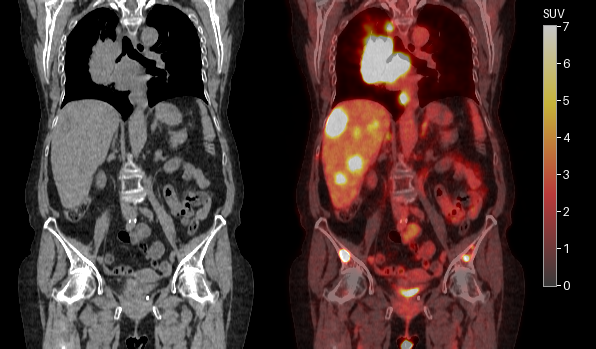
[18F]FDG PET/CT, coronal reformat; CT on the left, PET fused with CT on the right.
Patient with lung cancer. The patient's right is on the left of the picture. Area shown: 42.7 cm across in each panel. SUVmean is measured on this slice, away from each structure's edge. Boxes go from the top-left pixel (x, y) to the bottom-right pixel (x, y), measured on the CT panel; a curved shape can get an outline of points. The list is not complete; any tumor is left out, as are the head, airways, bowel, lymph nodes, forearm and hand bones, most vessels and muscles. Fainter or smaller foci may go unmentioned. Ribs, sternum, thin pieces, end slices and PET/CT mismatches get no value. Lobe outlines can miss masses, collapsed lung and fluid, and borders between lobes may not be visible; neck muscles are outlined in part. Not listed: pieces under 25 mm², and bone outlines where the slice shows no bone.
The plane lies in the middle of the trunk.
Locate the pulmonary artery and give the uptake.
Outline (146, 51) (151, 51) (152, 53) (157, 54) (159, 56) (159, 59) (164, 63) (164, 66) (161, 66) (157, 59) (148, 59) (144, 55); SUVmean 2.2.
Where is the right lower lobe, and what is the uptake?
At (62, 77) to (131, 118); SUVmean 0.7.
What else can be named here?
Right inferior pubic (ischiopubic) ramus: (114, 307) to (120, 318)
Right iliac artery: (97, 256) to (101, 260)
Right iliac vein: (98, 260) to (101, 264)
Right iliopsoas: outline (101, 216) (106, 217) (106, 223) (93, 260) (90, 262) (68, 243) (66, 237) (78, 240) (82, 244) (91, 244) (96, 224) and (69, 305) to (76, 315); SUVmean 0.8
Stomach: (155, 103) to (181, 125); SUVmean 1.8
Left gluteus minimus: (204, 240) to (215, 281); SUVmean 0.8
Right femur: (52, 274) to (93, 304) and (61, 344) to (64, 348); SUVmean 0.6
Aorta: (129, 107) to (143, 153) and (141, 28) to (157, 45); SUVmean 2.5
Left external iliac vein: (169, 254) to (173, 262)
Right ribs: (93, 0) to (104, 6) and (110, 2) to (117, 8) and (69, 21) to (76, 29) and (61, 37) to (64, 45) and (59, 46) to (62, 52) and (59, 58) to (62, 60) and (58, 63) to (62, 73) and (60, 75) to (64, 85) and (59, 91) to (64, 102) and (52, 118) to (56, 127) and (45, 146) to (47, 155)
Right upper lobe: (65, 9) to (117, 69); SUVmean 1.0
Right gluteus minimus: (53, 237) to (67, 281); SUVmean 0.7
Left inferior pubic (ischiopubic) ramus: (152, 307) to (160, 320)
Left adrenal gland: (151, 119) to (160, 132)
Inferior vena cava: (120, 200) to (128, 209)
Left ilium and acetabulum: outline (215, 216) (221, 216) (225, 223) (213, 235) (206, 246) (201, 260) (203, 273) (185, 274) (175, 282) (175, 292) (171, 292) (173, 275) (180, 261) (206, 238) (215, 223); SUVmean 1.1 outside the focus
Right gluteus medius: (37, 231) to (53, 288); SUVmean 0.9
Left common iliac artery: (140, 207) to (152, 218)
Urinary bladder: (144, 284) to (155, 292)
Right middle lobe: (65, 67) to (89, 78)
Left lower lobe: (146, 60) to (206, 106); SUVmean 0.7
Right scapula: outline (51, 0) (73, 1) (64, 1) (54, 18) (46, 78) (43, 67) (46, 39) (45, 4); SUVmean 0.8
Right common iliac artery: (126, 212) to (135, 229)
Pancreas: (169, 130) to (187, 146); SUVmean 1.4
Left scapula: outline (202, 0) (215, 0) (214, 10) (217, 14) (222, 47) (219, 71) (218, 51) (210, 12); SUVmean 1.0
Right common iliac vein: (123, 212) to (129, 218)
Liver: (51, 100) to (118, 208); SUVmean 3.2
Right humerus: (42, 0) to (50, 3)
Left iliopsoas: outline (152, 198) (169, 217) (175, 231) (177, 247) (211, 228) (206, 238) (182, 259) (178, 259) (173, 247) (166, 238) and (196, 305) to (202, 315); SUVmean 0.9
Vertebrae (parts of six levels): (109, 0) to (125, 4) and (136, 0) to (146, 3) and (118, 4) to (143, 22) and (125, 23) to (139, 32) and (123, 156) to (137, 171) and (121, 175) to (141, 194) and (126, 196) to (142, 202); SUVmean 1.4
Left gluteus medius: (216, 228) to (228, 280); SUVmean 0.8
Left kidney: (163, 158) to (180, 173)
Left atrium: (127, 77) to (141, 88)
Left ribs: (145, 0) to (153, 6) and (188, 16) to (197, 22) and (198, 28) to (201, 34) and (201, 37) to (204, 43) and (201, 47) to (205, 53) and (202, 58) to (206, 66) and (201, 70) to (206, 81) and (204, 91) to (209, 104) and (213, 118) to (218, 129)
Left femur: (179, 272) to (215, 304); SUVmean 0.6
Left upper lobe: (146, 5) to (200, 64); SUVmean 0.7
Spleen: (197, 100) to (215, 139); SUVmean 2.3
Right ilium and acetabulum: outline (48, 217) (53, 217) (55, 225) (63, 238) (90, 261) (97, 270) (101, 281) (101, 294) (98, 294) (98, 286) (86, 276) (74, 276) (69, 273) (71, 263) (64, 247) (55, 235) (44, 227); SUVmean 0.9 outside the focus
Right adrenal gland: (112, 130) to (117, 146)
Right kidney: (96, 172) to (106, 188)
On PET there is increased uptake at (130, 288) to (147, 295), in or next to the urinary bladder (peak above SUV 7, the top of the scale).
A focus of increased uptake lies in the region below the hip bones, near the midline, at (129, 340) to (140, 348); peak above SUV 7, the top of the scale. Focal uptake in the right ilium, at (68, 249) to (78, 260): peak above SUV 7, the top of the scale. An area of increased uptake lies in the chest, right of the midline, next to the right upper lobe, covering (90, 32) to (139, 83); peak above SUV 7, the top of the scale. There is a focus of increased uptake in the left hip bone (peak above SUV 7, the top of the scale), at (192, 254) to (197, 260). Focal uptake in the chest, near the midline, next to the right lower lobe, at (127, 91) to (137, 104): peak above SUV 7, the top of the scale. A focus of increased uptake lies in the chest, right of the midline, next to the right upper lobe, at (113, 21) to (122, 31); peak above SUV 7, the top of the scale.
There is also increased uptake at (54, 107) to (76, 138), (75, 154) to (91, 173), (63, 172) to (75, 183) and (98, 121) to (106, 129) (highest among them: peak above SUV 7, the top of the scale).